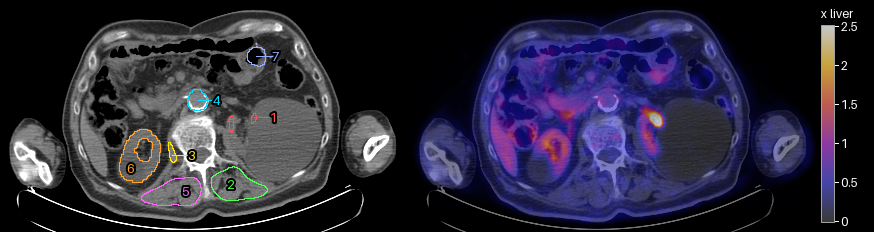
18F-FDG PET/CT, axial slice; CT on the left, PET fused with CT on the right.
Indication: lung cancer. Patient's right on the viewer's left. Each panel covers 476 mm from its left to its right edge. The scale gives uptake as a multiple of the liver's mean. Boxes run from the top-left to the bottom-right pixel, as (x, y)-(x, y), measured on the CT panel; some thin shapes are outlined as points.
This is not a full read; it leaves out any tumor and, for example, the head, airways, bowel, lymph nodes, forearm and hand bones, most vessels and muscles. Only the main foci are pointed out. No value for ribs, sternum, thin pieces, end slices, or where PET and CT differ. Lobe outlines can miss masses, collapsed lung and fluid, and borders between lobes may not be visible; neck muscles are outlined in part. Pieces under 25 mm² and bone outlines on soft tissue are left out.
Abdomen.
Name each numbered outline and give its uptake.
1: left kidney
2: left deep back muscles, mean uptake 0.3 times the liver's
3: right psoas
4: aorta, mean uptake 0.7 times the liver's
5: right deep back muscles, mean uptake 0.3 times the liver's
6: right kidney
7: stomach, mean uptake 0.5 times the liver's
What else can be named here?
Liver: (80, 112)-(106, 175); mean uptake on this slice 1.1 times the whole liver's mean
Pancreas: (157, 85)-(169, 93)
Inferior vena cava: (162, 106)-(175, 115)
Left psoas: (223, 127)-(234, 153)
Left humerus: (364, 134)-(388, 160); mean uptake 0.2 times the liver's
Right humerus: outline (17, 142) (32, 150) (47, 165) (51, 177) (48, 183) (35, 172) (30, 161) (21, 161) (16, 156) (14, 148); mean uptake 0.2 times the liver's
Vertebra: outline (201, 117) (206, 117) (211, 122) (215, 152) (220, 158) (235, 162) (215, 161) (213, 166) (208, 166) (204, 170) (205, 188) (202, 175) (197, 169) (190, 170) (186, 167) (179, 170) (184, 155) (173, 136) (178, 126); mean uptake 0.6 times the liver's
Right ribs: (89, 54)-(95, 66) and (74, 103)-(78, 114) and (78, 145)-(86, 158) and (109, 183)-(120, 188)
Left ribs: (296, 43)-(304, 56) and (322, 95)-(327, 106) and (321, 134)-(327, 147) and (293, 171)-(303, 176)
Increased uptake in or close to the left kidney lies at (239, 113)-(251, 125); peak over 2.5 x liver, where the scale ends.